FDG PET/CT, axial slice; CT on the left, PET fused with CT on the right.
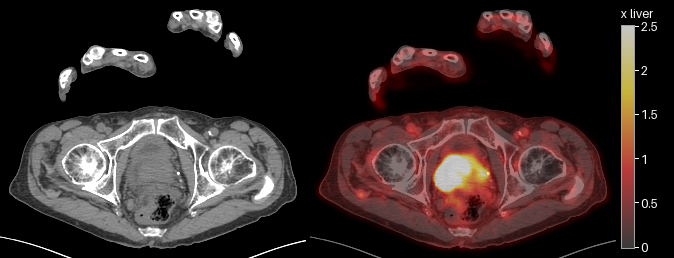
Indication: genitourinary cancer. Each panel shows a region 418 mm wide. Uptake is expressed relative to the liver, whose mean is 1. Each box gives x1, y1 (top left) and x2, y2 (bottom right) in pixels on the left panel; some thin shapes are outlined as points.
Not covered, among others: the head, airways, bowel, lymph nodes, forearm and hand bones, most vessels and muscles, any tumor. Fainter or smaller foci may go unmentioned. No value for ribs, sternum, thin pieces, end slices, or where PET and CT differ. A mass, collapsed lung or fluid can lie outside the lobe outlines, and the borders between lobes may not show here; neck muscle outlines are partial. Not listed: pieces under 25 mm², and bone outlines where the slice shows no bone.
Pelvic level.
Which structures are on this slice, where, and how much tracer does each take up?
Outlined structures:
- Bladder: x1=126 y1=137 x2=171 y2=191; peak above the display maximum of 2.5 x liver
- Left femoral artery: x1=209 y1=128 x2=218 y2=135
- Right femoral artery: x1=97 y1=123 x2=105 y2=131
- Left femoral vein: x1=203 y1=132 x2=209 y2=136
- Right femoral vein: x1=105 y1=126 x2=111 y2=133
- Left gluteus maximus: x1=169 y1=200 x2=258 y2=237; about 0.3 x liver
- Right gluteus maximus: outline 40,196 77,200 93,205 127,221 133,226 138,236 131,238 76,218 49,206 39,198; about 0.3 x liver
- Right gluteus medius: x1=30 y1=150 x2=53 y2=192; about 0.3 x liver
- Right gluteus minimus: outline 51,147 51,167 54,176 66,182 73,189 54,184 46,177 44,157
- Left iliopsoas muscle: x1=220 y1=130 x2=241 y2=143; about 0.3 x liver
- Right iliopsoas muscle: x1=71 y1=126 x2=97 y2=139; about 0.3 x liver
- Left pelvic bone: outline 174,117 177,118 183,130 209,147 200,159 202,169 224,185 224,189 219,193 192,208 190,202 194,190 193,153 189,147 183,149 157,133 159,119; about 0.4 x liver
- Right pelvic bone: outline 136,120 152,120 154,131 141,136 118,153 114,171 114,189 118,197 115,204 84,189 83,184 108,172 110,158 97,143 127,131; about 0.4 x liver
- Coccyx or lowest sacrum: x1=141 y1=227 x2=163 y2=235; about 0.4 x liver
- Left femur: x1=208 y1=146 x2=256 y2=186 and x1=254 y1=175 x2=273 y2=199; about 0.1 x liver
- Right femur: x1=62 y1=143 x2=105 y2=185; about 0.1 x liver
On PET there is increased uptake at x1=124 y1=155 x2=161 y2=190 and x1=169 y1=169 x2=176 y2=177, in or next to the bladder (brightest of these: peak above the display maximum of 2.5 x liver).